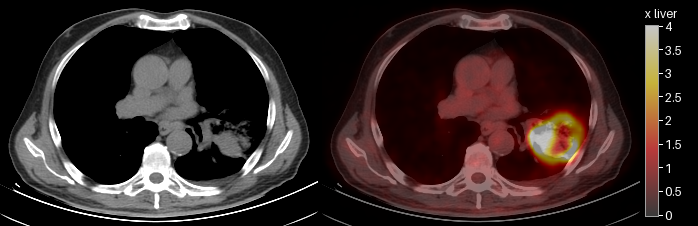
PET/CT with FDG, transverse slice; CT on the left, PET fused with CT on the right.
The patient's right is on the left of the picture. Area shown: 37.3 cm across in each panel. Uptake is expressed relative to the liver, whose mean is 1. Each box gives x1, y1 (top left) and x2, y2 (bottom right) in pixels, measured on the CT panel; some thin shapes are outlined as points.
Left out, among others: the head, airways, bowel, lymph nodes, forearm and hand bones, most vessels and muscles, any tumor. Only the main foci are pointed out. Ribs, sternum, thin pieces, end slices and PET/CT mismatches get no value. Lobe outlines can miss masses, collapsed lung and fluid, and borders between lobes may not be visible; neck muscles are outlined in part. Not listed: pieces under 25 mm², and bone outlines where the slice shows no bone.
The slice passes through the chest.
[{"structure": "left lower lobe", "location": "x1=175 y1=129 x2=230 y2=183", "uptake": "mean uptake 0.5 times the liver's"}, {"structure": "right lower lobe", "location": "x1=64 y1=121 x2=157 y2=183", "uptake": "mean uptake 0.3 times the liver's"}, {"structure": "left upper lobe", "location": "x1=174 y1=29 x2=268 y2=119", "uptake": "mean uptake 0.2 times the liver's"}, {"structure": "right upper lobe", "location": "x1=55 y1=26 x2=170 y2=146", "uptake": "mean uptake 0.2 times the liver's"}, {"structure": "aorta", "location": "x1=134 y1=56 x2=166 y2=88 and x1=166 y1=130 x2=192 y2=155", "uptake": "mean uptake 0.7 times the liver's"}, {"structure": "pulmonary artery", "location": "x1=123 y1=95 x2=165 y2=116 and x1=168 y1=60 x2=190 y2=91", "uptake": "mean uptake 0.7 times the liver's"}, {"structure": "left deep back muscles", "location": "x1=161 y1=192 x2=189 y2=207", "uptake": "mean uptake 0.4 times the liver's"}, {"structure": "right deep back muscles", "location": "x1=126 y1=191 x2=152 y2=205", "uptake": "mean uptake 0.4 times the liver's"}, {"structure": "left scapula", "location": "outline 289,131 291,131 291,136 286,147 278,153 267,166 255,173 254,170 263,166 275,155"}, {"structure": "right scapula", "location": "outline 25,139 28,139 41,150 46,164 54,172 62,176 67,176 74,183 52,172 46,166 41,156 35,156 29,150"}, {"structure": "sternum", "location": "x1=143 y1=16 x2=180 y2=30"}, {"structure": "vertebrae (parts of two levels)", "location": "x1=127 y1=145 x2=183 y2=196 and x1=155 y1=193 x2=158 y2=207"}, {"structure": "right ribs", "location": "x1=53 y1=46 x2=79 y2=85 and x1=50 y1=123 x2=60 y2=147 and x1=66 y1=164 x2=83 y2=184 and outline 141,168 141,178 124,191 113,193 96,190 96,187 99,186 123,183 132,178"}, {"structure": "left ribs", "location": "x1=251 y1=55 x2=268 y2=79 and x1=267 y1=104 x2=274 y2=128 and x1=242 y1=152 x2=260 y2=175 and outline 172,168 186,182 200,187 214,188 218,191 217,193 196,195 187,193 170,177"}]
Increased uptake in the chest, left of the midline, next to a left rib covers x1=204 y1=110 x2=263 y2=166 (peak above 4 times the liver's mean, the top of the scale).